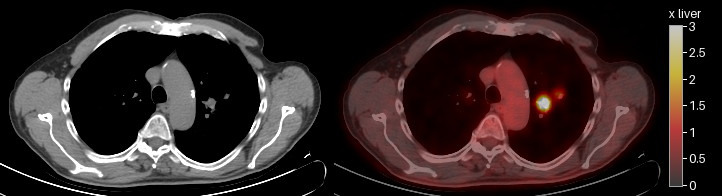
PET/CT with FDG, axial view; left: CT; right: fused PET/CT.
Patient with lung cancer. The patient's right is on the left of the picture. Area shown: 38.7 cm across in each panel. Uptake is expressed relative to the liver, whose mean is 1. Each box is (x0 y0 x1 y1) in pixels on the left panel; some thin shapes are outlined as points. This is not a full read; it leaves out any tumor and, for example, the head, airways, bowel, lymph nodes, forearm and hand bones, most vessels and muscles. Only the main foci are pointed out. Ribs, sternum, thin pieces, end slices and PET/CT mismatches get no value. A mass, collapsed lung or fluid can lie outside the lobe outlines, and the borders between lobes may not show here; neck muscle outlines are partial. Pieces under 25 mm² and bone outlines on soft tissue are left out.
The slice passes through the chest.
Outlined structures:
Left lower lobe: (175 119 247 161); mean uptake 0.2 times the liver's
Left upper lobe: (178 34 259 129); mean uptake 0.2 times the liver's
Right upper lobe: (70 32 177 154); mean uptake 0.2 times the liver's
Aorta: (162 61 195 129); mean uptake 0.8 times the liver's
Left deep back muscles: (159 156 182 172); mean uptake 0.4 times the liver's
Right deep back muscles: (129 154 151 171); mean uptake 0.4 times the liver's
Left scapula: outline 283,106 292,107 293,111 284,117 278,135 257,155 254,165 249,167 257,152 277,133
Right scapula: outline 47,113 51,115 51,132 55,140 78,163 87,167 93,167 98,169 101,172 102,174 101,175 99,175 93,171 72,172 72,170 74,168 74,163 52,138 50,133 50,125 46,121 40,119 39,117 39,115
Sternum: (155 22 183 35)
Vertebrae (parts of two levels): (142 115 170 139) and (141 143 150 149) and (158 145 167 150) and (139 147 168 161) and (128 155 136 160) and (171 157 178 161); mean uptake 0.8 times the liver's
Right ribs: (96 30 119 48) and (64 79 69 91) and (62 101 68 114) and (68 122 77 139) and outline 139,133 141,140 138,146 122,160 95,161 90,157 92,153 100,156 121,153 137,140
Left ribs: (258 76 264 90) and (259 100 265 113) and (249 121 259 138) and outline 170,142 185,157 201,164 211,164 236,149 239,151 217,168 202,169 183,163 172,152
There is a focus of increased uptake in the left lung field, in or next to the left upper lobe (peak over 3 x liver, where the scale ends), at (202 94 217 111).